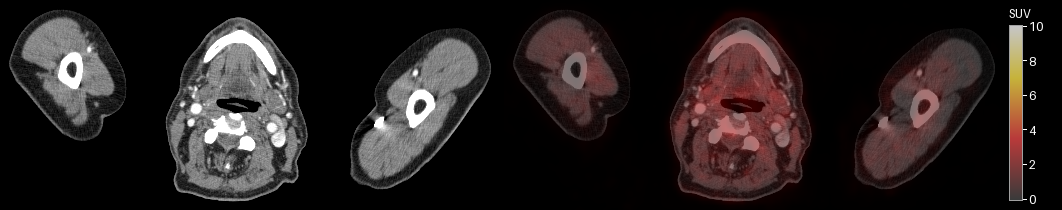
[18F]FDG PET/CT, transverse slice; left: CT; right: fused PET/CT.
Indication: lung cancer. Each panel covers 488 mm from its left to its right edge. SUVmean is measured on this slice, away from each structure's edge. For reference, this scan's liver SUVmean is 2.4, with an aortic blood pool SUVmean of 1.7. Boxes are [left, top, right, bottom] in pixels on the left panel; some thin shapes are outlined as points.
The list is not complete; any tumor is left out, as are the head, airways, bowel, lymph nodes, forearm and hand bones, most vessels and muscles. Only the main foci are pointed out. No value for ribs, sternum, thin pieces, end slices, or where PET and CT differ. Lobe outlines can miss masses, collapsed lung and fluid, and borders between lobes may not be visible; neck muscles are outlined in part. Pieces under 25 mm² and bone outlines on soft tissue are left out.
Level of the upper cervical spine.
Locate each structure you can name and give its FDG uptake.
The left humerus is at [406, 90, 434, 128], SUVmean 1.2. The right humerus is at [59, 52, 82, 89], SUVmean 0.3. Cervical vertebrae (parts of two levels): [231, 113, 239, 117] and outline 222,116 230,129 238,129 242,121 246,128 242,134 217,131 215,139 207,142 205,133 217,125 211,120 218,120 and [240, 136, 253, 149] and [240, 144, 247, 149].